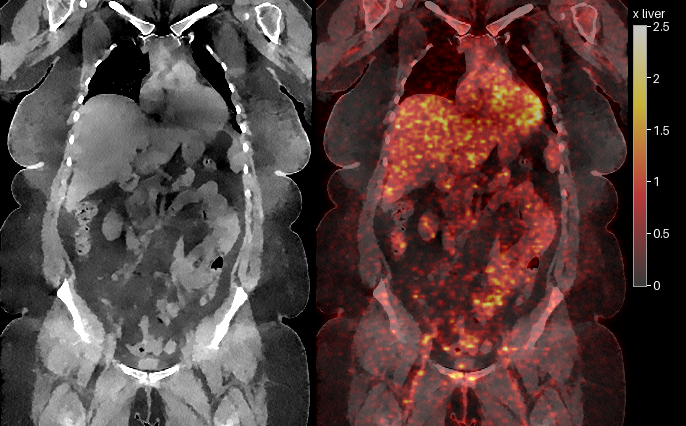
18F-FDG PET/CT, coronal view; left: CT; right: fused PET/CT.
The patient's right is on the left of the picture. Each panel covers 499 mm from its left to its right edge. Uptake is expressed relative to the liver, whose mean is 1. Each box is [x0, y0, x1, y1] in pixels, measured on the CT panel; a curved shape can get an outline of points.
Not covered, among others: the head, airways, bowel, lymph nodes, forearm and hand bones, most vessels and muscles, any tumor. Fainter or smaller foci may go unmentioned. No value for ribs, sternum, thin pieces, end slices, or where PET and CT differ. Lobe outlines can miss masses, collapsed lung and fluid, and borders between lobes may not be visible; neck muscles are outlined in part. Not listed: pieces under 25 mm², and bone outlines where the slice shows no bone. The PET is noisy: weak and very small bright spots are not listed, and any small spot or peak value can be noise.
The plane lies in the middle of the trunk.
Urinary bladder [138, 357, 159, 368]: peak uptake 1.9 times the liver's mean. Gallbladder: [113, 174, 125, 180]. Right kidney: [102, 210, 120, 239]. Liver [65, 94, 190, 210]: here 1.0 times the whole liver's mean. The right middle lobe is at [84, 67, 143, 100], mean uptake 0.3 times the liver's. Left upper lobe, outline 193,41 205,46 221,65 235,110 230,108 221,92 210,83 196,63 192,46 and [233, 115, 239, 130], mean uptake 0.2 times the liver's. The right upper lobe is at [97, 41, 148, 74], mean uptake 0.3 times the liver's. Pancreas, [129, 176, 160, 204] and [175, 167, 193, 189], mean uptake 0.6 times the liver's. The spleen is at [229, 139, 241, 170], mean uptake 0.8 times the liver's. Stomach [182, 132, 204, 163]: mean uptake 0.6 times the liver's. The myocardium is at outline 191,85 205,85 218,92 227,107 227,118 224,123 219,126 207,126 204,128 179,118 173,108 173,97 182,89, mean uptake 1.4 times the liver's. The right atrium is at [139, 75, 162, 111], mean uptake 0.8 times the liver's. Left ventricle [182, 91, 222, 124]: mean uptake 1.2 times the liver's. Right ventricle at [165, 97, 179, 119]. Aorta at [158, 57, 172, 86]. Left external iliac artery: [185, 332, 189, 341]. Right external iliac artery at [107, 331, 114, 340]. Left external iliac or femoral vein [182, 341, 190, 365]: mean uptake 0.8 times the liver's. The right external iliac or femoral vein is at [106, 337, 115, 364], mean uptake 0.7 times the liver's. Portal and splenic vein: [171, 181, 177, 189] and [155, 182, 164, 188] and [141, 144, 146, 148]. Junction of the right ventricular outflow tract and the main pulmonary artery, [171, 59, 196, 88], mean uptake 0.9 times the liver's. The left gluteus medius is at [230, 304, 258, 360], mean uptake 0.2 times the liver's. Right gluteus medius [39, 311, 61, 359]: mean uptake 0.2 times the liver's. Left gluteus minimus [221, 317, 239, 350] and [230, 359, 234, 364]: mean uptake 0.3 times the liver's. The right gluteus minimus is at [61, 306, 75, 343], mean uptake 0.3 times the liver's. Left iliopsoas, [190, 296, 228, 394], mean uptake 0.3 times the liver's. Right iliopsoas [74, 296, 106, 385]: mean uptake 0.2 times the liver's. The left ilium is at outline 238,286 242,287 246,298 242,304 237,306 228,321 228,326 223,335 217,345 213,346 211,345 212,340 233,304, mean uptake 0.6 times the liver's. The left pubic bone is at [149, 365, 178, 383], mean uptake 0.9 times the liver's. Right ilium, outline 65,279 70,298 81,324 84,339 75,330 70,310 57,295 58,287 62,285, mean uptake 0.5 times the liver's. Right pubic bone [118, 364, 146, 381]: mean uptake 1.0 times the liver's. The left clavicle is at outline 211,2 216,4 214,9 199,15 192,23 184,27 181,34 175,34 171,26 175,22, mean uptake 0.5 times the liver's. The right clavicle is at outline 109,0 118,1 129,14 153,24 151,30 148,33 142,33 140,27 135,25 128,15 112,8 108,3, mean uptake 0.7 times the liver's. The left femur is at [224, 424, 229, 425]. Right femur at [69, 424, 75, 425]. Left humerus, [255, 1, 281, 43], mean uptake 0.6 times the liver's. Right humerus [47, 0, 73, 30]: mean uptake 0.6 times the liver's. Left scapula: [246, 12, 248, 16]. Right scapula: [80, 0, 85, 5]. The right ribs are at [110, 44, 115, 49] and [94, 59, 100, 65] and [85, 77, 89, 84] and [77, 96, 82, 101] and [73, 112, 78, 119] and [69, 135, 73, 143] and [66, 157, 70, 165]. Left ribs at [188, 32, 193, 40] and [206, 45, 213, 53] and [221, 62, 226, 69] and [229, 84, 234, 91] and [235, 105, 240, 113] and [240, 124, 245, 131] and [243, 142, 248, 150] and [244, 164, 246, 171] and [244, 189, 249, 195].